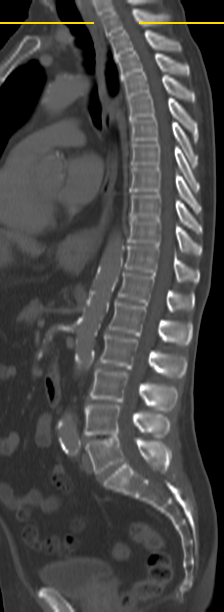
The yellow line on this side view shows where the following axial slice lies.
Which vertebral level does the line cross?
The slice is at T1.
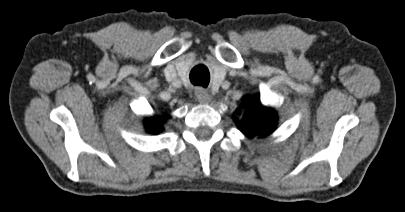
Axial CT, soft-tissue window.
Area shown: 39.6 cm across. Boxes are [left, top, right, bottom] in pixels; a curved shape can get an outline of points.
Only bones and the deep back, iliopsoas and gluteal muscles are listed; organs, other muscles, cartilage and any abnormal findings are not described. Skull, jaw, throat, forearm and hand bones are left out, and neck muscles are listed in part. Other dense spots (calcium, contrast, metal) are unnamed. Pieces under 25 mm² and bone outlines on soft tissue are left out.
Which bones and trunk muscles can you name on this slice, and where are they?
[{"structure": "T1 vertebra", "location": "[186, 104, 220, 126] and outline 184,132 191,133 202,143 213,135 218,137 218,140 209,147 208,174 202,169 199,150 194,143 184,139 182,136"}, {"structure": "part of T2", "location": "[221, 138, 238, 151] and [170, 140, 185, 154] and [213, 130, 221, 139]"}, {"structure": "left 1st rib", "location": "[261, 86, 281, 106]"}, {"structure": "left 2nd rib", "location": "[273, 115, 298, 142] and [227, 129, 243, 142]"}, {"structure": "right 1st rib", "location": "[130, 98, 152, 114] and [174, 109, 185, 116]"}, {"structure": "right 2nd rib", "location": "[122, 132, 177, 151]"}, {"structure": "left clavicle", "location": "[215, 43, 243, 67]"}, {"structure": "right clavicle", "location": "[151, 39, 186, 65]"}, {"structure": "left scapula", "location": "outline 350,114 355,115 358,122 343,138 336,162 340,181 330,184 330,167 325,161 312,161 296,172 303,161 328,144 337,121"}, {"structure": "right scapula", "location": "outline 59,106 70,112 81,138 105,155 110,163 84,152 77,158 77,180 68,176 71,163 65,148 65,132 50,118 50,112"}, {"structure": "left deep back muscles", "location": "[212, 149, 240, 174]"}, {"structure": "right deep back muscles", "location": "[172, 147, 198, 172]"}]